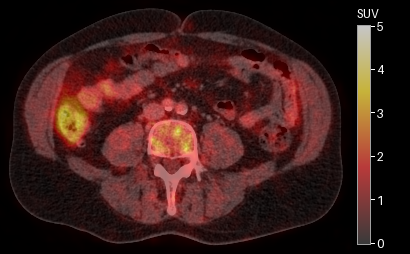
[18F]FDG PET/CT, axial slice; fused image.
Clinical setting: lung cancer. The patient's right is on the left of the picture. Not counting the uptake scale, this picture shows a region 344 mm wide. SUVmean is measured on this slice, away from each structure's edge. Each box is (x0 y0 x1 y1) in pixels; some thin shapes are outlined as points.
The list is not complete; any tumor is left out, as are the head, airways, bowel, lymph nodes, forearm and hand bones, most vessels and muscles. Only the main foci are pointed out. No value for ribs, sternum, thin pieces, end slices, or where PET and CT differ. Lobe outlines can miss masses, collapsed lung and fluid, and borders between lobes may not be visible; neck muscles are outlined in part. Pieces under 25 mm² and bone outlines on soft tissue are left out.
Abdominal level.
[{"structure": "left common iliac artery", "location": "(176 103 185 113)"}, {"structure": "right common iliac artery", "location": "(162 98 174 110)"}, {"structure": "inferior vena cava", "location": "(144 103 163 119)", "uptake": "SUVmean 1.4"}, {"structure": "left deep back muscles", "location": "(179 178 241 222)", "uptake": "SUVmean 0.8"}, {"structure": "right deep back muscles", "location": "(102 177 165 220)", "uptake": "SUVmean 0.8"}, {"structure": "left psoas", "location": "(202 123 240 165)", "uptake": "SUVmean 1.0"}, {"structure": "right psoas", "location": "(104 123 143 165)", "uptake": "SUVmean 1.1"}, {"structure": "vertebra", "location": "(147 120 205 214)", "uptake": "SUVmean 2.3"}]